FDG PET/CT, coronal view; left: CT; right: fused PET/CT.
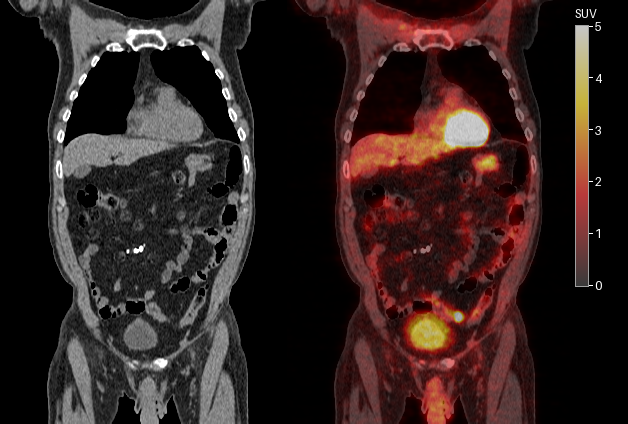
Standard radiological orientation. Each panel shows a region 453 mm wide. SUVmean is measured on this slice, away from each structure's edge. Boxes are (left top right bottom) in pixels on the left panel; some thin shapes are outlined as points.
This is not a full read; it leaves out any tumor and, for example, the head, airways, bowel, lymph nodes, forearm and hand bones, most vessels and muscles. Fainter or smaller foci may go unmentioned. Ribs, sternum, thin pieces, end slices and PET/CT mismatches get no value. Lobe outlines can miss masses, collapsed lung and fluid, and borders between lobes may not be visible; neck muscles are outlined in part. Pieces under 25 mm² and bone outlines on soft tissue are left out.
The plane lies in the front part of the trunk.
| Structure | Location | Uptake |
|---|---|---|
| bladder | (124 323 156 350) | SUV up to 4.4 here |
| gallbladder | (73 165 90 177) | mean SUV 1.6, below the liver |
| liver | (62 133 172 175) | mean SUV 2.4 |
| middle lobe of the right lung | (65 90 133 142) | mean SUV 0.3, well below the liver |
| upper lobe of the left lung | (151 47 237 140) | mean SUV 0.2, well below the liver |
| upper lobe of the right lung | (81 53 137 95) | mean SUV 0.1, well below the liver |
| heart muscle | (168 105 204 140) | above the display maximum of SUV 5 |
| right atrium | (126 101 139 128) | mean SUV 1.1, below the liver |
| left ventricle | (177 113 199 136) | above the display maximum of SUV 5 |
| right ventricle | (138 88 181 142) | mean SUV 3.1, above the liver |
| left pubic bone near the pubic tubercle | (154 358 166 367) | - |
| sternum | (126 30 165 50) | - |
| right ribs | (106 43 115 50) and (91 56 98 67) and (79 75 86 85) and (70 92 77 98) and (63 111 70 121) and (57 131 63 142) and (57 161 61 177) | - |
| left ribs | (179 39 192 46) and (201 53 208 61) and (215 69 222 80) and (222 88 229 98) and (228 109 235 121) and (238 129 244 140) and (243 156 248 172) | - |
Increased uptake in or close to the bladder lies at (135 325 151 337) and (137 343 142 346); brightest of these: SUV up to 4.4 here.
Further areas of uptake in the abdomen or pelvis: (167 311 175 320); peak above the display maximum of SUV 5.